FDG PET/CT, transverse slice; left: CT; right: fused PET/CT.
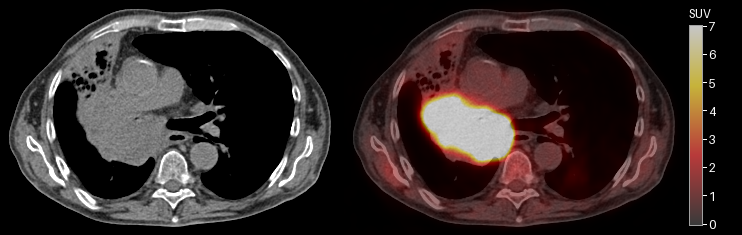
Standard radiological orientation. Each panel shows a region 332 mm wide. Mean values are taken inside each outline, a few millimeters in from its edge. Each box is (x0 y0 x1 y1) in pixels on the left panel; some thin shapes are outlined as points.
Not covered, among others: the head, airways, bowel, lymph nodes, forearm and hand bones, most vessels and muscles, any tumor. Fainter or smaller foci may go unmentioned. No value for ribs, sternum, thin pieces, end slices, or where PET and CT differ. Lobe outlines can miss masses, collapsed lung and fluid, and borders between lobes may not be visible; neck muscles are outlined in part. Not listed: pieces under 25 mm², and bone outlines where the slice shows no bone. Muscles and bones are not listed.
Thoracic level.
On this slice:
- Left lower lobe: (202 130 284 197); SUVmean 0.5
- Right lower lobe: (56 124 153 197); SUVmean 0.3
- Right middle lobe: (74 119 86 135)
- Left upper lobe: (134 32 292 140); SUVmean 0.2
- Aorta: (120 61 156 94) and (190 141 218 171); SUVmean 0.9
- Pulmonary artery: (122 67 183 114) and (211 124 219 134); SUVmean 0.9
Increased uptake in the chest, right of the midline, next to the right lower lobe and the pulmonary artery covers (75 92 171 164) (peak above SUV 7, the top of the scale).